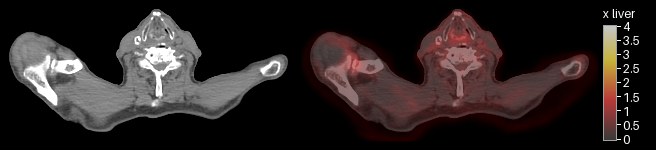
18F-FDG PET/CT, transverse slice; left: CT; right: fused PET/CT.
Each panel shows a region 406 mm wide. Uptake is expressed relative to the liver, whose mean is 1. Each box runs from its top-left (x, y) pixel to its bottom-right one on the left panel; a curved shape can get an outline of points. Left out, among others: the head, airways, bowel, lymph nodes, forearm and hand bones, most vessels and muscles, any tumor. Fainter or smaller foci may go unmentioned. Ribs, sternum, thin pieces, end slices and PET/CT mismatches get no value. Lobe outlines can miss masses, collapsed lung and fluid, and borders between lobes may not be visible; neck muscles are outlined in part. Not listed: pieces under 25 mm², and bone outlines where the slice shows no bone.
The slice passes through the lower neck.
[{"structure": "left deep back muscles (part)", "location": "(164, 80) to (181, 98)", "uptake": "mean uptake 0.4 times the liver's"}, {"structure": "right deep back muscles (part)", "location": "(134, 77) to (151, 97)", "uptake": "mean uptake 0.4 times the liver's"}, {"structure": "left clavicle", "location": "(260, 61) to (279, 73)"}, {"structure": "right clavicle", "location": "(50, 59) to (82, 73)", "uptake": "mean uptake 0.5 times the liver's"}, {"structure": "right scapula", "location": "(25, 51) to (57, 104)", "uptake": "mean uptake 0.5 times the liver's"}, {"structure": "cervical vertebrae (parts of two levels)", "location": "outline (144, 47) (170, 48) (174, 50) (173, 56) (182, 54) (181, 57) (174, 59) (179, 66) (168, 69) (162, 75) (161, 71) (173, 60) (167, 59) (159, 62) (135, 53) (147, 54) (148, 50) and outline (140, 60) (147, 61) (155, 70) (160, 71) (160, 97) (156, 96) (156, 73) (147, 64) (143, 62) (140, 63) and (140, 63) to (151, 68)", "uptake": "mean uptake 0.5 times the liver's"}]